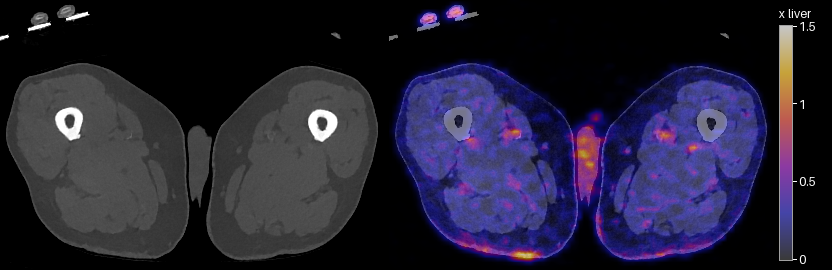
PET/CT with FDG, transverse slice (bone window); left: CT; right: fused PET/CT.
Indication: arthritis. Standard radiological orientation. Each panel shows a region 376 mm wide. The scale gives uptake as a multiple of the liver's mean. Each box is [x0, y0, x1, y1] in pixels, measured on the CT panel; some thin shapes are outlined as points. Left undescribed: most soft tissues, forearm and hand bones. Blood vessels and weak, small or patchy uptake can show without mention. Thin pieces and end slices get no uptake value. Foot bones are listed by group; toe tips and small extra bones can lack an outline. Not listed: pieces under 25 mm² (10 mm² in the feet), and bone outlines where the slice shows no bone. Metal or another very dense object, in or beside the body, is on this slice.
The slice passes through the thighs.
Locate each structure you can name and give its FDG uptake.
| Structure | Location | Uptake |
|---|---|---|
| left femur | [308, 106, 338, 142] | about 0.1 x liver |
| right femur | [54, 105, 83, 140] | about 0.1 x liver |
A focus of increased uptake lies in the right thigh, at [123, 251, 150, 259]; up to 1.4 x liver. A blood vessel, other physiologic uptake, inflammation or a lesion can look like this.